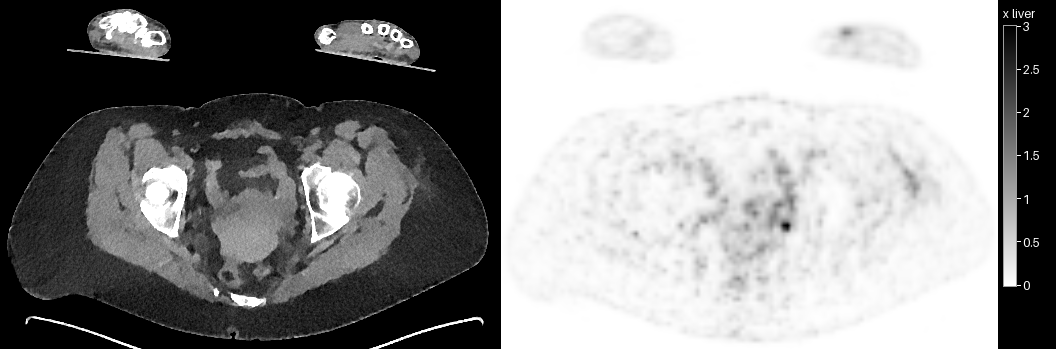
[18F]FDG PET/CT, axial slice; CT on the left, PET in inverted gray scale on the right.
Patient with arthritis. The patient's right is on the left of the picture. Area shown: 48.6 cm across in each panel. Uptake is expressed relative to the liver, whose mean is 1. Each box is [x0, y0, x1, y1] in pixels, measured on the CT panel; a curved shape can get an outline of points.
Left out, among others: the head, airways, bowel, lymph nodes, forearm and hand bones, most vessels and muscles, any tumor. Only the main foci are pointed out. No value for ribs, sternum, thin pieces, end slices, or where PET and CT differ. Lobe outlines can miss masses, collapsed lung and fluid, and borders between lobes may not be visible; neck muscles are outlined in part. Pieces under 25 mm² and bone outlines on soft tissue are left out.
Pelvis.
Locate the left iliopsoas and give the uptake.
At [318, 138, 353, 166]; mean uptake 0.2 times the liver's.
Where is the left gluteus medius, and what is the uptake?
At [368, 171, 402, 226]; mean uptake 0.3 times the liver's.
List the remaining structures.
Left gluteus minimus: [358, 159, 379, 218]; mean uptake 0.4 times the liver's
Sacrum: [232, 295, 263, 306]
Left gluteus maximus: outline 395,218 397,229 393,240 377,257 329,278 297,297 288,300 277,297 277,290 286,279 323,253 355,234; mean uptake 0.2 times the liver's
Left external iliac or femoral vein: [301, 147, 314, 161]
Left femur: [318, 170, 361, 217]; mean uptake 0.1 times the liver's
Right gluteus medius: [91, 154, 128, 226]; mean uptake 0.2 times the liver's
Right femur: [144, 180, 171, 205]
Right iliopsoas: [135, 136, 179, 166]; mean uptake 0.2 times the liver's
Right gluteus maximus: outline 91,202 109,224 150,239 196,271 210,285 210,295 200,297 101,247 89,229; mean uptake 0.2 times the liver's
Right ilium and acetabulum: [141, 166, 186, 237]; mean uptake 0.1 times the liver's
Left external iliac or femoral artery: [312, 141, 322, 149]
Right external iliac or femoral vein: [180, 153, 193, 167]
Left hip bone around the acetabulum: [301, 163, 347, 242]; mean uptake 0.2 times the liver's
Right external iliac or femoral artery: [172, 147, 180, 155]
Right gluteus minimus: outline 121,167 146,224 141,223 121,201 117,189 118,171; mean uptake 0.2 times the liver's